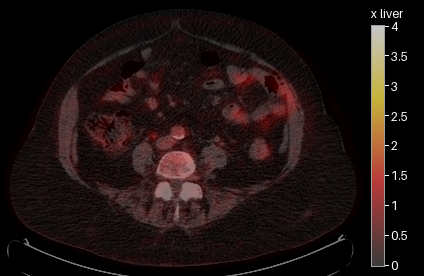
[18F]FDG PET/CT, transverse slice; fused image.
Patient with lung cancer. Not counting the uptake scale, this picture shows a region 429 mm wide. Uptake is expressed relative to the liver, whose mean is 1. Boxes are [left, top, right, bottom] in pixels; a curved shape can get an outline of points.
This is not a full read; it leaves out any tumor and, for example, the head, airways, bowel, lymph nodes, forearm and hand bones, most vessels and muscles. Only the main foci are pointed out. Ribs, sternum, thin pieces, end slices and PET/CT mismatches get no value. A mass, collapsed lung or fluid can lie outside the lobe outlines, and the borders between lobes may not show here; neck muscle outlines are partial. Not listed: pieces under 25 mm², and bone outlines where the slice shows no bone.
Abdomen.
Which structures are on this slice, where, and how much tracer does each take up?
Aorta at [175, 130, 181, 134]. Inferior vena cava: [157, 137, 173, 148]. The left deep back muscles are at [182, 193, 233, 226], mean uptake 0.3 times the liver's. The right deep back muscles are at [120, 191, 171, 226], mean uptake 0.3 times the liver's. The left psoas is at [202, 146, 225, 171], mean uptake 0.3 times the liver's. Right psoas [133, 144, 152, 173]: mean uptake 0.3 times the liver's. Vertebrae (parts of two levels), [157, 152, 194, 178] and [155, 183, 168, 195] and [186, 183, 201, 197] and [159, 187, 171, 199] and [181, 188, 196, 199] and [174, 206, 178, 219], mean uptake 0.7 times the liver's.